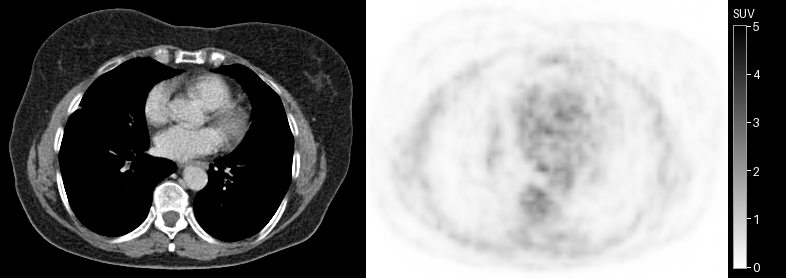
PET/CT with FDG, axial slice; CT on the left, PET in inverted gray scale on the right.
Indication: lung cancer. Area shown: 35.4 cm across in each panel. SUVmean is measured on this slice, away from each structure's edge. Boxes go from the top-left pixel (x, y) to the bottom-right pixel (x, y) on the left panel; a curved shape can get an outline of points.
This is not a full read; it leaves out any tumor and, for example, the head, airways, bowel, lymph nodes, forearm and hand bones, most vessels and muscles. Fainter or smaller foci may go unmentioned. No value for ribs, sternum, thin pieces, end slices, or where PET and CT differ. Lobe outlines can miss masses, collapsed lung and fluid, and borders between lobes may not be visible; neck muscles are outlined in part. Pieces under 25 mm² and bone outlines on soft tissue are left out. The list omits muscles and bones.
Chest.
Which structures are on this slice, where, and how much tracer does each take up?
[{"structure": "left lower lobe", "location": "(194, 153) to (291, 240)", "uptake": "SUVmean 0.3"}, {"structure": "right lower lobe", "location": "(60, 127) to (171, 236)", "uptake": "SUVmean 0.3"}, {"structure": "right middle lobe", "location": "(66, 70) to (162, 142)", "uptake": "SUVmean 0.4"}, {"structure": "left upper lobe", "location": "(217, 64) to (293, 159)", "uptake": "SUVmean 0.4"}, {"structure": "right upper lobe", "location": "(108, 58) to (173, 77)"}, {"structure": "myocardium", "location": "(211, 104) to (248, 142)", "uptake": "SUVmean 0.8"}, {"structure": "left atrium", "location": "(155, 124) to (220, 160)", "uptake": "SUVmean 1.4"}, {"structure": "right atrium", "location": "(143, 81) to (171, 123)", "uptake": "SUVmean 1.2"}, {"structure": "right ventricle", "location": "(185, 75) to (231, 109)", "uptake": "SUVmean 0.9"}, {"structure": "aorta", "location": "(171, 98) to (202, 120) and (183, 166) to (207, 191)", "uptake": "SUVmean 1.6"}]